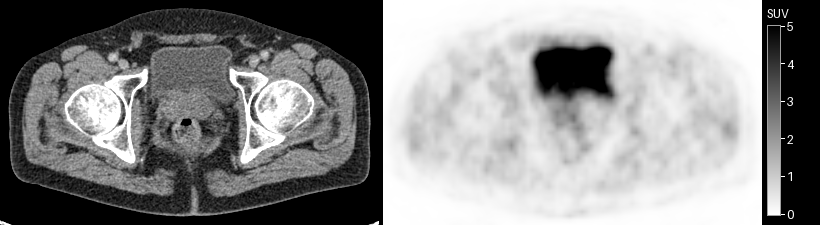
[18F]FDG PET/CT, transverse slice; CT on the left, PET in inverted gray scale on the right.
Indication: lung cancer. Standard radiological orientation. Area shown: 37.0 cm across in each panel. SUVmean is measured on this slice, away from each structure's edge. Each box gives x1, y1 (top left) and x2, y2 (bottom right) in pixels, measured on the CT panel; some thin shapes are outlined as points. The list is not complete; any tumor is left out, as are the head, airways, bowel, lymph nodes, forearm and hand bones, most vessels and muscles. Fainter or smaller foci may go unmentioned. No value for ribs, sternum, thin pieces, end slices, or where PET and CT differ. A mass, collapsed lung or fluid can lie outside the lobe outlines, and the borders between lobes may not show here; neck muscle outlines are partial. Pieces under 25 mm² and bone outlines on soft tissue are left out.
Pelvic level.
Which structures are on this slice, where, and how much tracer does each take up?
[{"structure": "bladder", "location": "x1=151 y1=46 x2=231 y2=100", "uptake": "peak above the display maximum of SUV 5"}, {"structure": "left femoral artery", "location": "x1=261 y1=50 x2=269 y2=60"}, {"structure": "right femoral artery", "location": "x1=109 y1=53 x2=117 y2=61"}, {"structure": "left external iliac or femoral vein", "location": "x1=249 y1=55 x2=258 y2=66"}, {"structure": "right femoral vein", "location": "x1=118 y1=59 x2=128 y2=69"}, {"structure": "left gluteus maximus", "location": "x1=210 y1=145 x2=348 y2=195", "uptake": "mean SUV 0.7"}, {"structure": "right gluteus maximus", "location": "x1=32 y1=150 x2=169 y2=194", "uptake": "mean SUV 0.7"}, {"structure": "right gluteus medius", "location": "x1=24 y1=95 x2=49 y2=147", "uptake": "mean SUV 1.0"}, {"structure": "left gluteus minimus", "location": "x1=320 y1=104 x2=328 y2=123"}, {"structure": "right gluteus minimus", "location": "x1=44 y1=108 x2=61 y2=138"}, {"structure": "left iliopsoas muscle", "location": "x1=269 y1=50 x2=300 y2=75", "uptake": "mean SUV 1.0"}, {"structure": "right iliopsoas muscle", "location": "x1=75 y1=52 x2=109 y2=75", "uptake": "mean SUV 0.7"}, {"structure": "left pelvic bone around the acetabulum", "location": "outline 230,68 236,72 257,72 265,76 266,83 252,96 251,112 256,122 261,123 258,116 283,136 279,143 266,147 246,163 241,161 247,135 246,108 239,88 230,81", "uptake": "mean SUV 1.0"}, {"structure": "right pelvic bone around the acetabulum", "location": "outline 146,68 148,78 135,92 132,101 129,132 134,161 130,163 96,144 93,136 123,120 123,99 107,89 106,82 115,76 137,75", "uptake": "mean SUV 1.1"}, {"structure": "left femur", "location": "x1=255 y1=79 x2=314 y2=134", "uptake": "mean SUV 0.5"}, {"structure": "right femur", "location": "x1=64 y1=84 x2=120 y2=137", "uptake": "mean SUV 0.6"}]